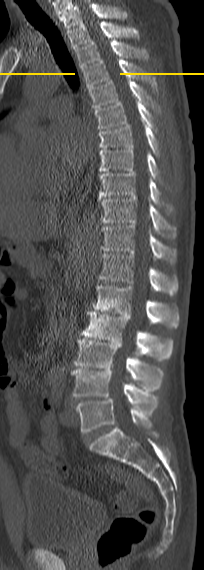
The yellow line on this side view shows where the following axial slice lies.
The line crosses the T4 vertebral body.
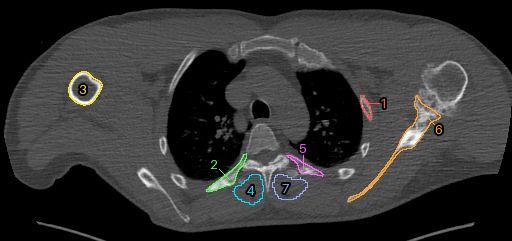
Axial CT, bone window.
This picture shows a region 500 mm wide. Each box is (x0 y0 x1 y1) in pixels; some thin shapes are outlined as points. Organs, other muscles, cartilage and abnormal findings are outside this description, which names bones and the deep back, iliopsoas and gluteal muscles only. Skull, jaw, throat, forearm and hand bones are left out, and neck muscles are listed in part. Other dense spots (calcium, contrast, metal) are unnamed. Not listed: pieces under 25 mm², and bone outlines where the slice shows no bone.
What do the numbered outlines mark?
1: left rib 2
2: right rib 5
3: right humerus
4: right paraspinal muscles
5: left rib 5
6: left scapula
7: left paraspinal muscles
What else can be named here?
T4: (246 123 279 153) and outline 284,158 288,160 287,165 281,167 280,170 277,168 271,172 268,191 266,191 263,174 259,170 244,168 244,165 259,166 260,168 274,165
Part of T5: (286 169 297 178) and (271 155 285 164) and (246 160 259 165) and (238 177 245 182)
Left rib 1: (313 49 327 65)
Left rib 3: (361 142 368 156)
Left rib 4: (338 168 354 178)
Right rib 2: (169 51 197 90)
Right rib 3: (158 135 165 153)
Right rib 4: (171 172 187 187)
Sternum: (239 35 297 56)
Left humerus: (417 60 467 116)
Right scapula: outline 142,165 154,174 177,209 188,216 187,221 181,218 162,192 146,187 141,181 138,169